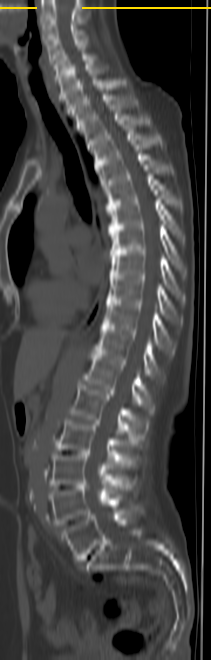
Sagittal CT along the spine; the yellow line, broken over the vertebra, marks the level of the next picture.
Level: C2.
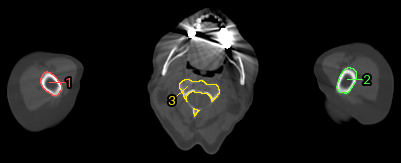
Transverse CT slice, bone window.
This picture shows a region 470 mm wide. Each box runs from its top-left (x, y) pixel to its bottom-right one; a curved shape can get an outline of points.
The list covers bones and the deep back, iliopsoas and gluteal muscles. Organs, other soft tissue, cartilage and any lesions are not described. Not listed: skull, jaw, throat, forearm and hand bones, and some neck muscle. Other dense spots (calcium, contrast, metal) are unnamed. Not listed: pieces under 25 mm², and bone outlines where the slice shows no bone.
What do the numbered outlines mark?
1: right humerus
2: left humerus
3: C2 vertebra